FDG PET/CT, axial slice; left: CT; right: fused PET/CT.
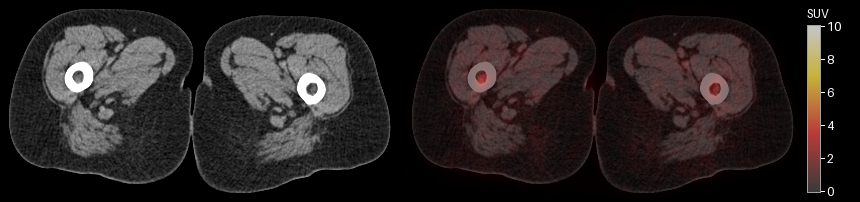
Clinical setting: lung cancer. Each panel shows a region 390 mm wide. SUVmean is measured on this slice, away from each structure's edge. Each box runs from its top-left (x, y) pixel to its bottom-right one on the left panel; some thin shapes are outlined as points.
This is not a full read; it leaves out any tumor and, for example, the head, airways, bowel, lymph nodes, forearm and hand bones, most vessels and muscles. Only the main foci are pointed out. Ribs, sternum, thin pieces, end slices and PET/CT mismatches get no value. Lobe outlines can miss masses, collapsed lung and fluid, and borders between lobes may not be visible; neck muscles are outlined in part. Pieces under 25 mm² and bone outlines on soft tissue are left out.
Upper thighs.
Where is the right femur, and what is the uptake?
At (65, 62) to (92, 92); mean SUV 1.4.
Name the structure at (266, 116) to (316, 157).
Left gluteus maximus, mean SUV 0.5.
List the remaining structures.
Left femur: (297, 73) to (325, 104); mean SUV 1.4
Right gluteus maximus: (66, 108) to (117, 151); mean SUV 0.5